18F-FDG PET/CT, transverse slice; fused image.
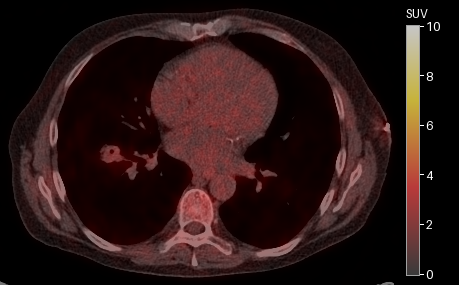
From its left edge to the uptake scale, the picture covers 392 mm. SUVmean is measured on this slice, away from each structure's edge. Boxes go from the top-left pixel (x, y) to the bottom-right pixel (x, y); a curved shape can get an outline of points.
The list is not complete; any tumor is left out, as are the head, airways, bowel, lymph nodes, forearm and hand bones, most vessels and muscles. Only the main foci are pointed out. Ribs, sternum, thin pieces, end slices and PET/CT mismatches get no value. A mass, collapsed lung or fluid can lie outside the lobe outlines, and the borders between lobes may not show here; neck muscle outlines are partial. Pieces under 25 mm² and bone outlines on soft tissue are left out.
The slice passes through the chest.
| Structure | Location | Uptake |
|---|---|---|
| left lower lobe | (219, 153) to (334, 248) | SUVmean about 0.5 |
| right lower lobe | (58, 137) to (191, 243) and (115, 140) to (158, 154) and (138, 158) to (143, 168) | SUVmean about 0.5 |
| right middle lobe | (58, 38) to (191, 148) | SUVmean about 0.5 |
| left upper lobe | (230, 33) to (338, 163) | SUVmean about 0.3 |
| myocardium | (219, 70) to (278, 139) | SUVmean about 1.3 |
| left atrium | (167, 124) to (238, 168) | SUVmean about 1.5 |
| right atrium | (150, 70) to (192, 126) | SUVmean about 1.5 |
| left ventricle | (215, 87) to (265, 131) | SUVmean about 1.7 |
| right ventricle | (182, 46) to (258, 97) | SUVmean about 1.5 |
| aorta | (210, 173) to (235, 200) and (196, 103) to (206, 114) | SUVmean about 1.7 |
| left deep back muscles | (199, 246) to (237, 265) | SUVmean about 1.1 |
| right deep back muscles | (144, 244) to (189, 263) | SUVmean about 1.0 |
| left scapula | (334, 166) to (361, 211) | - |
| right scapula | (38, 177) to (59, 217) | - |
| sternum | (187, 22) to (219, 39) | - |
| vertebrae (parts of two levels) | outline (192, 189) (208, 195) (212, 207) (209, 228) (213, 235) (229, 244) (231, 253) (222, 253) (208, 242) (198, 245) (176, 242) (166, 251) (159, 251) (159, 244) (181, 229) (181, 200) and (192, 254) to (197, 265) | SUVmean about 2.2 |
| right ribs | (65, 57) to (89, 86) and (50, 120) to (57, 146) and (53, 172) to (64, 202) and (85, 230) to (120, 249) | - |
| left ribs | (333, 90) to (343, 119) and (336, 150) to (345, 176) and (319, 190) to (332, 214) and (254, 240) to (298, 256) | - |